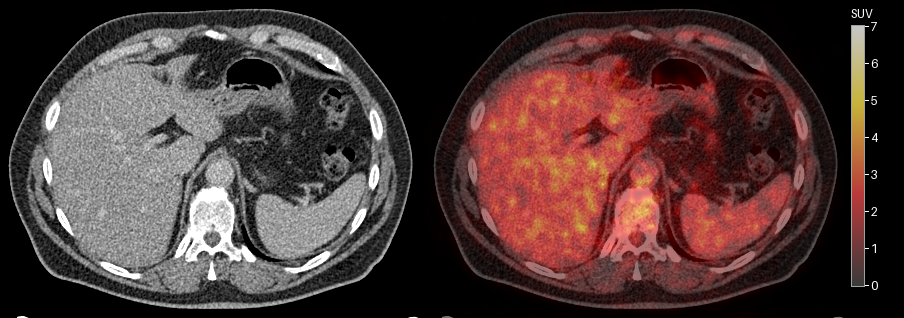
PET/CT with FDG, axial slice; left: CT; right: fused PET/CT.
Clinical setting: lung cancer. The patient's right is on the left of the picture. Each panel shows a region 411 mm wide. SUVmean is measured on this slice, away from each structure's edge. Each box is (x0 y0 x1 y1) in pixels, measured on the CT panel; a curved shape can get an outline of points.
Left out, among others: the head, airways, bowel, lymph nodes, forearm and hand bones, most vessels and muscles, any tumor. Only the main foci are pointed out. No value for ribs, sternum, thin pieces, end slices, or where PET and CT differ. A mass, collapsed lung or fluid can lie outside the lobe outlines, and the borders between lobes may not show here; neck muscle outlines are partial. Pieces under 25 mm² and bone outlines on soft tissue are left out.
Abdominal level.
On this slice:
- Liver: (50 54 223 267); SUVmean about 2.6 outside the focus
- Left lower lobe: (243 228 270 259)
- Spleen: (255 173 365 258); SUVmean about 2.2, below the liver
- Stomach: (197 56 296 122) and (252 165 277 185); SUVmean about 1.1, below the liver
- Aorta: (206 159 234 185); SUVmean about 2.5, similar to the liver
- Inferior vena cava: (175 156 197 175); SUVmean about 2.7, similar to the liver
- Portal and splenic vein: (144 133 168 147) and (298 196 308 205)
- Left deep back muscles: (217 259 274 289); SUVmean about 1.0
- Right deep back muscles: (154 257 206 289); SUVmean about 0.8
- Vertebrae (parts of two levels): (185 188 241 261) and (208 264 215 280); SUVmean about 2.9
- Right ribs: (46 103 59 130) and (44 159 51 184) and (57 209 73 235) and (175 232 190 256) and (101 263 140 278)
- Left ribs: (324 57 340 70) and (371 111 380 139) and (369 166 377 190) and (351 209 365 233) and (239 247 255 261) and (284 253 328 272)
A focus of increased uptake lies over the liver, at (152 225 160 230); peak SUV 4.6 in this picture.